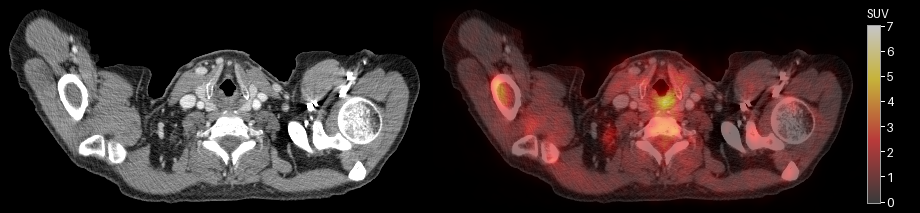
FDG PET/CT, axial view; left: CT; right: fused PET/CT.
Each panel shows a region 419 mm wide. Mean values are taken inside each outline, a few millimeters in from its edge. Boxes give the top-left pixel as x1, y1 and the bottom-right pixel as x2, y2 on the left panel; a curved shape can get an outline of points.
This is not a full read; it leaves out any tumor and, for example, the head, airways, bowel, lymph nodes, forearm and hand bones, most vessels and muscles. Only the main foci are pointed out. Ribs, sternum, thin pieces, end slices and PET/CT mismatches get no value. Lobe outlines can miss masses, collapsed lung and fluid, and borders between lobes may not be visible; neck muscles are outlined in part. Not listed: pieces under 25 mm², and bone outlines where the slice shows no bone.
Lower neck.
Outlined structures:
- Left thyroid lobe: x1=251 y1=88 x2=256 y2=98
- Right thyroid lobe: x1=196 y1=87 x2=205 y2=101
- Left deep back muscles (part): x1=237 y1=153 x2=264 y2=180; SUVmean 1.5
- Right deep back muscles (part): x1=191 y1=153 x2=221 y2=178; SUVmean 1.2
- Left clavicle: x1=290 y1=123 x2=314 y2=153
- Right clavicle: x1=108 y1=144 x2=124 y2=161
- Left humerus: x1=338 y1=97 x2=382 y2=145; SUVmean 0.7
- Right humerus: x1=58 y1=73 x2=87 y2=119; SUVmean 2.6
- Left scapula: x1=312 y1=120 x2=355 y2=151 and x1=349 y1=162 x2=365 y2=180; SUVmean 1.8
- Right scapula: x1=80 y1=136 x2=105 y2=155; SUVmean 1.2
- Cervical vertebra: x1=197 y1=118 x2=261 y2=135 and x1=203 y1=142 x2=227 y2=161 and x1=232 y1=142 x2=255 y2=161
There is a focus of increased uptake in the lower neck, near the midline, next to the spine (peak SUV 5.6 in this picture), at x1=217 y1=75 x2=250 y2=123. Focal uptake in the lower neck, near the midline, next to the spine, at x1=218 y1=131 x2=246 y2=149: peak SUV 3.5 in this picture. At the edge of a vertebra, degenerative change or muscle can take up FDG; infection, inflammation or a tumor can look the same.